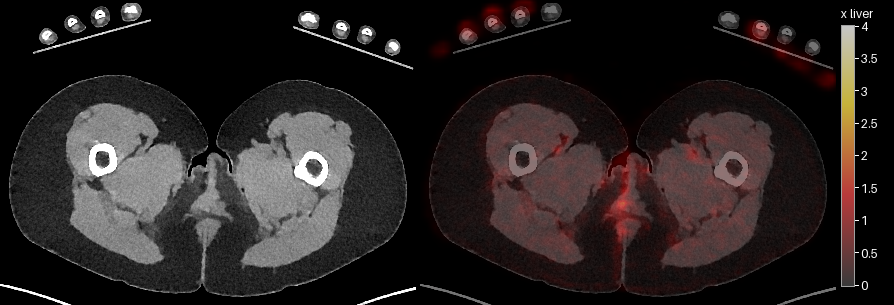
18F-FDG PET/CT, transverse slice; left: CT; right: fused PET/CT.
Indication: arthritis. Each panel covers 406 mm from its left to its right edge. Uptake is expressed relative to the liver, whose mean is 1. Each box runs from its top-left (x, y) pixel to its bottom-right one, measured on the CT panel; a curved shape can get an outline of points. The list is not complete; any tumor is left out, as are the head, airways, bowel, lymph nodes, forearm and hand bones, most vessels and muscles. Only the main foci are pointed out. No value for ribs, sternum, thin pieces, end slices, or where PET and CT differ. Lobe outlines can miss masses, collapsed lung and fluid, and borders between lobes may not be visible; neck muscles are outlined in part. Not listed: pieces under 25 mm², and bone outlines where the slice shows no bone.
Level of the upper thighs, below the pelvic bones.
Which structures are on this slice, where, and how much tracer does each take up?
Structures:
Left gluteus maximus: (247, 196) to (337, 266); mean uptake 0.3 times the liver's
Right gluteus maximus: (75, 188) to (157, 260); mean uptake 0.3 times the liver's
Left femur: (294, 149) to (328, 186); mean uptake 0.3 times the liver's
Right femur: (88, 141) to (116, 176); mean uptake 0.2 times the liver's